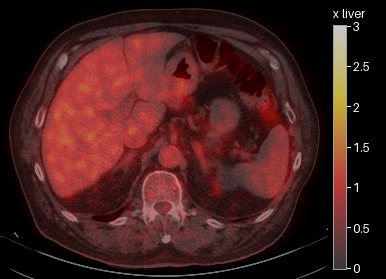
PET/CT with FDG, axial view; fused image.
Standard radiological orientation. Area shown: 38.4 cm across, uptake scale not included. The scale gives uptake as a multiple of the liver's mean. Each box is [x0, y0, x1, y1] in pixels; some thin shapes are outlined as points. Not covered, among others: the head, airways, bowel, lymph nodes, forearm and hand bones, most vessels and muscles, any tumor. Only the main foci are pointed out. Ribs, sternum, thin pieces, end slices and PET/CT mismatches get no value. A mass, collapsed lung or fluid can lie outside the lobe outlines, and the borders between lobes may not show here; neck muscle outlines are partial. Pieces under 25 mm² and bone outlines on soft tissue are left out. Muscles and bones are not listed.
Abdomen.
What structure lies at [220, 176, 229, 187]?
Left kidney.
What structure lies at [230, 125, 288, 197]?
Spleen, mean uptake 0.7 times the liver's.
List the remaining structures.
Stomach: [166, 52, 197, 105] and [210, 98, 239, 141]; mean uptake 0.6 times the liver's
Left adrenal gland: [193, 146, 214, 172]
Aorta: [158, 146, 181, 168]; mean uptake 0.9 times the liver's
Portal and splenic vein: [110, 97, 133, 116] and [240, 152, 247, 157]
Right adrenal gland: outline 130,151 136,151 136,155 129,161 127,173 124,174 122,166 114,170 114,167 118,165
Liver: [42, 32, 184, 197]; here 1.0 times the whole liver's mean
Inferior vena cava: [124, 130, 146, 147]; mean uptake 0.9 times the liver's
Right lower lobe: [96, 212, 119, 220]